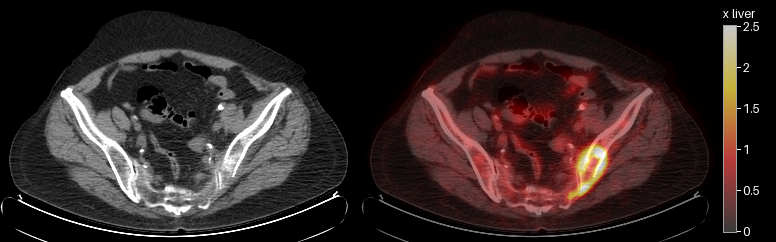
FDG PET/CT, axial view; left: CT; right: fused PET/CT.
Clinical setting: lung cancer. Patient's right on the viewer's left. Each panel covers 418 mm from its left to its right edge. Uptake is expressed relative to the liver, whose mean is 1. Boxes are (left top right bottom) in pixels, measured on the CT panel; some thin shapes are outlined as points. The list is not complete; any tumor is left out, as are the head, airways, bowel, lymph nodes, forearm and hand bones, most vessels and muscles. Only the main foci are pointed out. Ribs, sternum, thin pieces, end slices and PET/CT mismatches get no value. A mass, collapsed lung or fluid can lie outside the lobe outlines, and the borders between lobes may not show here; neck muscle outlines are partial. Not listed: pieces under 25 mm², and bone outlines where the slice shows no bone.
The slice passes through the pelvis.
[{"structure": "left iliac artery", "location": "(217 105 223 109)"}, {"structure": "right iliac artery", "location": "(131 116 136 121)"}, {"structure": "left iliac vein", "location": "(212 122 220 131)"}, {"structure": "right iliac vein", "location": "(134 121 140 131)"}, {"structure": "right deep back muscles", "location": "(150 207 166 213)"}, {"structure": "left gluteus maximus", "location": "outline 283,161 291,161 293,164 291,172 283,180 229,206 220,209 214,207 249,175", "uptake": "mean uptake 0.3 times the liver's"}, {"structure": "right gluteus maximus", "location": "outline 71,167 80,167 105,180 139,207 142,213 123,210 82,188 69,176 68,169", "uptake": "mean uptake 0.3 times the liver's"}, {"structure": "left gluteus medius", "location": "outline 298,105 304,109 306,118 303,146 294,153 264,161 246,170 259,148 283,128 291,111", "uptake": "mean uptake 0.3 times the liver's"}, {"structure": "right gluteus medius", "location": "outline 53,111 63,117 80,143 107,164 111,170 110,175 86,164 62,159 51,151 47,142 46,123", "uptake": "mean uptake 0.3 times the liver's"}, {"structure": "left gluteus minimus", "location": "outline 285,98 290,98 294,106 287,113 281,127 259,145 252,147 253,142 271,126 278,107", "uptake": "mean uptake 0.3 times the liver's"}, {"structure": "right gluteus minimus", "location": "outline 63,103 69,107 80,127 100,152 95,151 79,138 61,109"}, {"structure": "left iliopsoas", "location": "outline 274,91 277,91 277,95 242,131 233,132 220,122 220,113 227,105 234,105 247,114 258,100", "uptake": "mean uptake 0.4 times the liver's"}, {"structure": "right iliopsoas", "location": "(85 103 128 142)", "uptake": "mean uptake 0.3 times the liver's"}, {"structure": "left ilium", "location": "outline 286,88 290,92 280,102 271,124 247,147 235,173 224,179 220,188 218,170 231,143", "uptake": "mean uptake 0.6 times the liver's away from the foci"}, {"structure": "right ilium", "location": "outline 67,88 71,89 94,125 113,140 131,162 135,200 123,191 104,151 84,133 72,108 61,96 61,92", "uptake": "mean uptake 0.6 times the liver's"}, {"structure": "sacrum", "location": "outline 134,162 144,166 149,185 157,192 172,187 199,193 212,181 215,173 219,186 212,193 206,208 194,204 175,214 162,205 148,206 142,198 136,197", "uptake": "mean uptake 0.6 times the liver's"}]
A focus of increased uptake lies at the edge of the left ilium, at (230 147 244 176); peak above 2.5 times the liver's mean, the top of the scale. There is a focus of increased uptake at the edge of the left ilium (peak above 2.5 times the liver's mean, the top of the scale), at (218 153 227 169).
There is also increased uptake at (218 182 229 193) (peak above 2.5 times the liver's mean, the top of the scale).